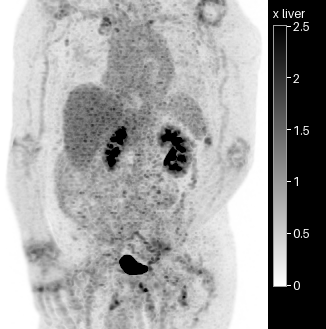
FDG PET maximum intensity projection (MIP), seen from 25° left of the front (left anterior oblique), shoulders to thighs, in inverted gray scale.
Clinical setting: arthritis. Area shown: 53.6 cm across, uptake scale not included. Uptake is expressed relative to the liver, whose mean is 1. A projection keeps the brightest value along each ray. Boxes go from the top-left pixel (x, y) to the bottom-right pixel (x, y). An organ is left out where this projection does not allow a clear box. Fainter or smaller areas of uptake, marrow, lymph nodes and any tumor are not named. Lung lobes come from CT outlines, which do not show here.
Visible uptake, head to foot:
Liver: (58, 83) to (159, 175); projected value about 1.3 x the liver's mean
Spleen: (161, 91) to (205, 142); projected value about 0.9 x the liver's mean
Left kidney: (153, 121) to (194, 178); peak above 2.5 times the liver's mean, the top of the scale
Right kidney: (97, 119) to (130, 175); peak above 2.5 times the liver's mean, the top of the scale
Urinary bladder: (114, 251) to (151, 278); peak above 2.5 times the liver's mean, the top of the scale
A focus of increased uptake lies in the lower neck or upper chest, right of the midline, at (101, 16) to (111, 26); peak uptake 1.9 times the liver's mean. A focus of increased uptake lies at the level of the lower neck or upper chest, 15 cm left of the midline, at (197, 10) to (204, 22); peak uptake 1.8 times the liver's mean.